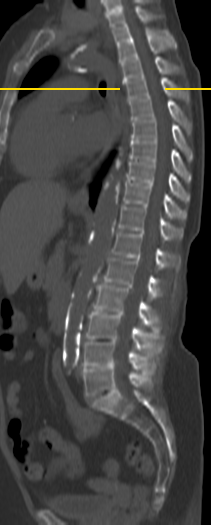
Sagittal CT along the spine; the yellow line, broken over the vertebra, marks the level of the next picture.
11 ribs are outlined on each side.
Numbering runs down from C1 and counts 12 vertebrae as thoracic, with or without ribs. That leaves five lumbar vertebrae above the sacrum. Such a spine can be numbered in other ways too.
The line runs through the body of T5.
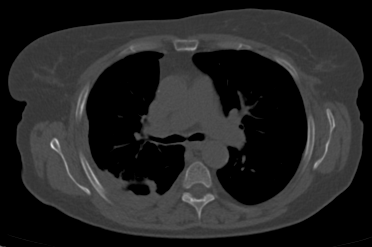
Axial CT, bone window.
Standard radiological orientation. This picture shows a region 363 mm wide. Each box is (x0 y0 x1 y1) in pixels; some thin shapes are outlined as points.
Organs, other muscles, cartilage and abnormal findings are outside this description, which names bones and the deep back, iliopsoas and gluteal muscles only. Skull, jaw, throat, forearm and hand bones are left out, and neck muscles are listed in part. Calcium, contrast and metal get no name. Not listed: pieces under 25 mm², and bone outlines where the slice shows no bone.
Structures:
- T5 vertebra: (183 161 210 188) and (182 193 213 217)
- Left 3rd rib: (237 44 250 49)
- Left 4th rib: (276 58 298 79)
- Left 5th rib: (304 116 313 168)
- Right 3rd rib: (120 46 135 54)
- Right 4th rib: (76 86 87 120)
- Right 5th rib: (80 155 110 202)
- Sternum: (174 39 197 50)
- Left scapula: (314 109 335 167)
- Right scapula: (50 138 89 193)
- Left deep back muscles: (203 203 233 223)
- Right deep back muscles: (162 204 195 223)